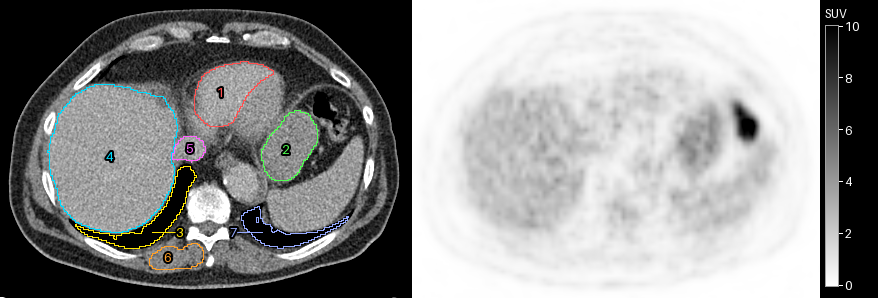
18F-FDG PET/CT, axial view; left: CT; right: PET, darker meaning more uptake.
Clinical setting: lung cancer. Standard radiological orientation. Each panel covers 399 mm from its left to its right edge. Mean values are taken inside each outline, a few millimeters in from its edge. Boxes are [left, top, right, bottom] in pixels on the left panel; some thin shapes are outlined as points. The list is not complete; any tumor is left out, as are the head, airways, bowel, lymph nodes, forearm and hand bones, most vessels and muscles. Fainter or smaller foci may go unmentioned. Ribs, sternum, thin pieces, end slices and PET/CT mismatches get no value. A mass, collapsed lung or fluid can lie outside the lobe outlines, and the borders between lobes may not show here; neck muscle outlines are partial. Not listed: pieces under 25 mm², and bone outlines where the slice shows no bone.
Level of the lung bases and upper abdomen.
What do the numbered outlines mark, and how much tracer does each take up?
1: right ventricle, SUVmean about 1.6, below the liver
2: stomach, SUVmean about 3.5; within 1 cm of its outline or inside it: peak SUV 7.7 in this picture
3: right lower lobe, SUVmean about 0.8, well below the liver
4: liver, SUVmean about 2.5
5: inferior vena cava, SUVmean about 1.7, below the liver
6: right deep back muscles, SUVmean about 0.9
7: left lower lobe, SUVmean about 1.1, below the liver
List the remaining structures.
Spleen: [267, 136, 362, 231]; SUVmean about 2.2, similar to the liver
Myocardium: [234, 73, 287, 139]; SUVmean about 1.2, below the liver
Right atrium: [184, 110, 210, 135]
Aorta: [224, 163, 259, 203]; SUVmean about 1.6, below the liver
Left deep back muscles: [215, 243, 268, 271]; SUVmean about 0.8
Sternum: [208, 36, 226, 41]
Vertebrae (parts of two levels): [187, 190, 230, 223] and [186, 232, 228, 249] and [206, 255, 213, 265]; SUVmean about 2.1
Right ribs: [74, 66, 99, 89] and [44, 113, 54, 134] and [43, 172, 54, 205] and outline 86,240 97,241 118,252 130,253 136,256 128,259 110,256 90,245
Left ribs: [332, 72, 350, 86] and [364, 107, 373, 123] and [364, 160, 373, 188] and outline 332,233 334,233 333,237 325,245 305,256 296,259 284,259 277,256 296,252
A focus of increased uptake lies in the lower chest or upper abdomen, left of the midline, at [320, 101, 346, 142]; peak over SUV 10, where the scale ends.